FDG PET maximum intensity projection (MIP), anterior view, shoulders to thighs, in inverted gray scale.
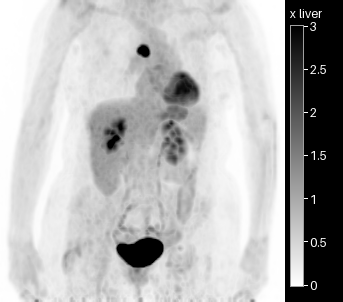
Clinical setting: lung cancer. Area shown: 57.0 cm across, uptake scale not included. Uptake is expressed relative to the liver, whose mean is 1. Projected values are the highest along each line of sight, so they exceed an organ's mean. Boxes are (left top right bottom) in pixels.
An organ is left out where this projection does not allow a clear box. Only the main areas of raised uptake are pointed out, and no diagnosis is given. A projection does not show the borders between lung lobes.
| Structure | Location | Uptake |
|---|---|---|
| heart | (132 61 199 110) | up to 2.9 x liver |
| liver | (88 101 173 202) | around 1.1 on the scale as projected |
| spleen | (168 102 203 145) | around 0.9 on the scale as projected |
| right kidney | (97 114 130 160) | peak above the display maximum of 3 x liver |
| left kidney | (157 116 189 167) | up to 2.7 x liver |
| bladder | (115 236 163 267) | peak above the display maximum of 3 x liver |
A focus of increased uptake lies in the chest, near the midline, at (135 44 150 57); peak above the display maximum of 3 x liver.